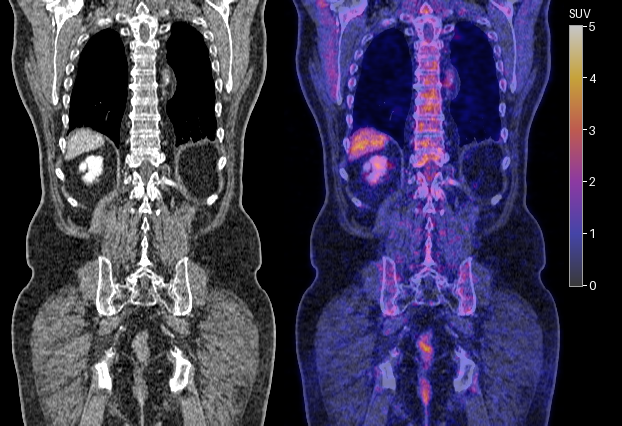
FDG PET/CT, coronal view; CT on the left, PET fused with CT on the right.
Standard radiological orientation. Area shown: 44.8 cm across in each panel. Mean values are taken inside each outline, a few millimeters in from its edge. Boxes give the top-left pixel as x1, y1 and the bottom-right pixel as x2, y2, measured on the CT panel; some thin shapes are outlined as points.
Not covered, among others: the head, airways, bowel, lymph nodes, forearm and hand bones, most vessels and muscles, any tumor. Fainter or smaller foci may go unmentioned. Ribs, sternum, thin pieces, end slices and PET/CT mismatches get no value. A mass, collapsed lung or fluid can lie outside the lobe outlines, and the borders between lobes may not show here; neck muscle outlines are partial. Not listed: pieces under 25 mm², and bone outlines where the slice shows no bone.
The plane lies in the back part of the trunk.
[{"structure": "right kidney", "location": "x1=79 y1=156 x2=102 y2=181"}, {"structure": "liver", "location": "x1=65 y1=129 x2=104 y2=159", "uptake": "SUVmean about 2.7"}, {"structure": "left lower lobe", "location": "x1=166 y1=32 x2=215 y2=145", "uptake": "SUVmean about 0.6, well below the liver"}, {"structure": "right lower lobe", "location": "x1=68 y1=47 x2=126 y2=145", "uptake": "SUVmean about 0.5, well below the liver"}, {"structure": "left upper lobe", "location": "x1=171 y1=23 x2=195 y2=35"}, {"structure": "right upper lobe", "location": "x1=77 y1=30 x2=121 y2=68", "uptake": "SUVmean about 0.6, well below the liver"}, {"structure": "aorta", "location": "x1=163 y1=71 x2=168 y2=83"}, {"structure": "left deep back muscles", "location": "x1=150 y1=195 x2=191 y2=265 and x1=146 y1=0 x2=165 y2=14", "uptake": "SUVmean about 1.0"}, {"structure": "right deep back muscles", "location": "x1=103 y1=199 x2=138 y2=267 and x1=117 y1=0 x2=135 y2=16", "uptake": "SUVmean about 1.0"}, {"structure": "left gluteus maximus", "location": "x1=201 y1=289 x2=256 y2=425", "uptake": "SUVmean about 0.6"}, {"structure": "right gluteus maximus", "location": "x1=33 y1=287 x2=88 y2=425", "uptake": "SUVmean about 0.6"}, {"structure": "left gluteus medius", "location": "x1=188 y1=261 x2=211 y2=301", "uptake": "SUVmean about 0.7"}, {"structure": "right gluteus medius", "location": "x1=78 y1=259 x2=98 y2=296", "uptake": "SUVmean about 0.8"}, {"structure": "left ilium", "location": "x1=173 y1=257 x2=192 y2=314", "uptake": "SUVmean about 1.5"}, {"structure": "left ischium", "location": "x1=169 y1=347 x2=190 y2=391", "uptake": "SUVmean about 0.8"}, {"structure": "right ilium", "location": "x1=96 y1=255 x2=115 y2=314", "uptake": "SUVmean about 1.4"}, {"structure": "right ischium", "location": "x1=96 y1=362 x2=110 y2=389", "uptake": "SUVmean about 0.7"}, {"structure": "right hip bone", "location": "x1=106 y1=349 x2=113 y2=357"}, {"structure": "sacrum", "location": "x1=111 y1=268 x2=176 y2=314", "uptake": "SUVmean about 0.9"}, {"structure": "right humerus", "location": "x1=42 y1=0 x2=53 y2=5"}, {"structure": "left scapula", "location": "outline 205,0 232,0 228,4 227,17 231,41 231,87 229,91 227,91 226,83 229,74 230,45 226,24 219,11 208,5", "uptake": "SUVmean about 1.5"}, {"structure": "right scapula", "location": "outline 54,0 82,0 82,5 76,14 67,18 61,24 56,36 55,91 57,98 55,104 52,98 52,88 54,78 54,41 57,28 56,24 53,23 51,11 46,8", "uptake": "SUVmean about 1.2"}, {"structure": "vertebrae (parts of 16 levels)", "location": "x1=136 y1=2 x2=148 y2=14 and x1=161 y1=9 x2=167 y2=16 and x1=116 y1=13 x2=157 y2=25 and x1=147 y1=24 x2=157 y2=42 and x1=130 y1=26 x2=141 y2=42 and x1=133 y1=43 x2=155 y2=57 and x1=131 y1=58 x2=155 y2=72 and x1=130 y1=73 x2=156 y2=85 and x1=130 y1=86 x2=157 y2=102 and x1=130 y1=101 x2=159 y2=115 and x1=130 y1=116 x2=159 y2=132 and x1=130 y1=135 x2=159 y2=149 and x1=130 y1=152 x2=159 y2=166 and x1=133 y1=171 x2=143 y2=198 and x1=147 y1=173 x2=160 y2=200 and x1=130 y1=186 x2=136 y2=198 and x1=155 y1=190 x2=160 y2=198 and x1=139 y1=197 x2=150 y2=213 and x1=130 y1=208 x2=132 y2=211 and x1=157 y1=210 x2=159 y2=213 and x1=142 y1=218 x2=148 y2=232 and x1=142 y1=236 x2=146 y2=250 and x1=140 y1=251 x2=149 y2=265", "uptake": "SUVmean about 2.2"}, {"structure": "right ribs", "location": "x1=99 y1=19 x2=109 y2=23 and x1=122 y1=28 x2=129 y2=35 and x1=77 y1=36 x2=88 y2=44 and x1=130 y1=41 x2=132 y2=48 and x1=70 y1=51 x2=77 y2=59 and x1=66 y1=66 x2=72 y2=74 and x1=64 y1=79 x2=71 y2=89 and x1=63 y1=96 x2=67 y2=108 and x1=62 y1=114 x2=67 y2=127 and x1=59 y1=137 x2=64 y2=151 and x1=126 y1=156 x2=129 y2=164 and x1=56 y1=169 x2=62 y2=179 and x1=123 y1=175 x2=130 y2=183 and x1=68 y1=197 x2=76 y2=205"}, {"structure": "left ribs", "location": "x1=193 y1=19 x2=205 y2=27 and x1=159 y1=24 x2=168 y2=33 and x1=204 y1=32 x2=212 y2=40 and x1=156 y1=41 x2=158 y2=46 and x1=210 y1=47 x2=215 y2=55 and x1=212 y1=62 x2=217 y2=72 and x1=216 y1=79 x2=221 y2=91 and x1=215 y1=103 x2=220 y2=115 and x1=216 y1=128 x2=223 y2=140 and x1=161 y1=152 x2=164 y2=160 and x1=218 y1=156 x2=225 y2=168 and x1=161 y1=176 x2=175 y2=185 and x1=207 y1=193 x2=217 y2=204"}]